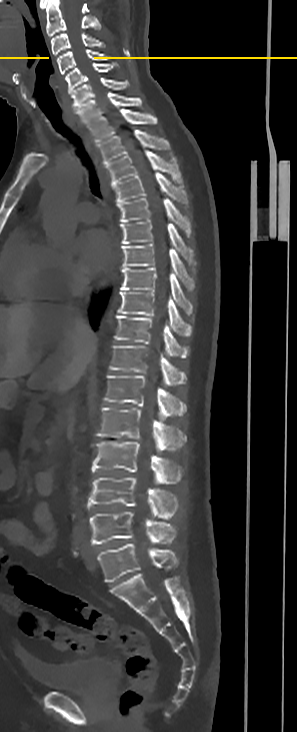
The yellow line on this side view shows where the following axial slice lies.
The line crosses the C4 vertebral body.
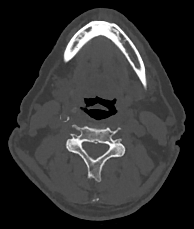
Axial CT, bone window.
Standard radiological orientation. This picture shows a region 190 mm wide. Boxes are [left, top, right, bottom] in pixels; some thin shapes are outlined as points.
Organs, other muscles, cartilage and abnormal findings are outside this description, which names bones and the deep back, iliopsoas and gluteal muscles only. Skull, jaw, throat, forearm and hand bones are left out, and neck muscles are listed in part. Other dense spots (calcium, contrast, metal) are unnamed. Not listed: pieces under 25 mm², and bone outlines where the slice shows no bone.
C4: [65, 125, 125, 183].